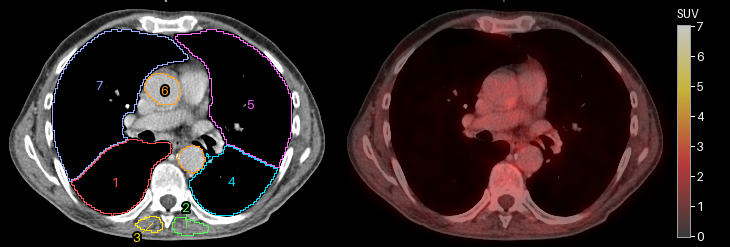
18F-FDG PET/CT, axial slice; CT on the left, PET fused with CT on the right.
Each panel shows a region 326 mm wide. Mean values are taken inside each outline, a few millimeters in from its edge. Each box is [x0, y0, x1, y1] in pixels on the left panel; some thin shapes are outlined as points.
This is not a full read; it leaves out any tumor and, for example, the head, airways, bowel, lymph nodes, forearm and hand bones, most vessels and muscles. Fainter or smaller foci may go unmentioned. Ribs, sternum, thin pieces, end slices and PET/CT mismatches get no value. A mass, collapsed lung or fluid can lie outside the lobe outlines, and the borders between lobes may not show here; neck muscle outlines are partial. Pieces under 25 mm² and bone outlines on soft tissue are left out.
Thoracic level.
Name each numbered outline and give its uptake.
1: right lower lobe, SUVmean about 0.4
2: left deep back muscles, SUVmean about 1.0
3: right deep back muscles, SUVmean about 0.9
4: left lower lobe, SUVmean about 0.4
5: left upper lobe, SUVmean about 0.3
6: aorta, SUVmean about 1.7
7: right upper lobe, SUVmean about 0.3
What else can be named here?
Pulmonary artery: [131, 108, 183, 130] and [180, 69, 208, 104] and [218, 143, 223, 152]; SUVmean about 1.6
Left scapula: [301, 149, 308, 160]
Right scapula: [25, 136, 57, 183]
Sternum: [152, 17, 186, 31]
Vertebrae (parts of two levels): [151, 163, 190, 213] and [161, 214, 173, 225]
Right ribs: [57, 51, 74, 73] and [44, 94, 51, 108] and [46, 122, 51, 145] and [55, 160, 76, 201] and outline 148,190 151,193 151,200 137,216 128,219 114,219 115,216 128,213 137,206
Left ribs: [265, 53, 282, 73] and [292, 93, 299, 107] and [292, 117, 299, 135] and [277, 149, 291, 182] and outline 187,191 203,210 212,215 243,216 227,223 207,222 199,218 185,202